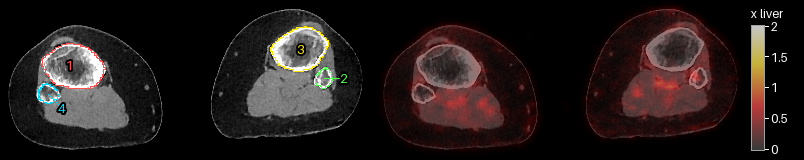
PET/CT with FDG, axial slice; CT on the left, PET fused with CT on the right.
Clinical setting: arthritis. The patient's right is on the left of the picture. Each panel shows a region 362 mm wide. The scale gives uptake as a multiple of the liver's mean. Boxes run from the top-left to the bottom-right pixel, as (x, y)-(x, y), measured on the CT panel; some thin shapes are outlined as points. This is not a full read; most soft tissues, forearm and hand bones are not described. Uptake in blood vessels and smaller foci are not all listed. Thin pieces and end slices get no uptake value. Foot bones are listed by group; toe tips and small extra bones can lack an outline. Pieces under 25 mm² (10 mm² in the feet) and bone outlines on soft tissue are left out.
Knee region.
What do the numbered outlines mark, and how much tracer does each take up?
1: right tibia, about 0.1 x liver
2: left fibula, about 0.4 x liver
3: left tibia, about 0.1 x liver
4: right fibula, about 0.1 x liver